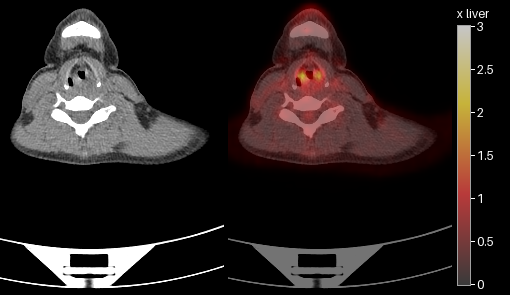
PET/CT with FDG, axial view; left: CT; right: fused PET/CT.
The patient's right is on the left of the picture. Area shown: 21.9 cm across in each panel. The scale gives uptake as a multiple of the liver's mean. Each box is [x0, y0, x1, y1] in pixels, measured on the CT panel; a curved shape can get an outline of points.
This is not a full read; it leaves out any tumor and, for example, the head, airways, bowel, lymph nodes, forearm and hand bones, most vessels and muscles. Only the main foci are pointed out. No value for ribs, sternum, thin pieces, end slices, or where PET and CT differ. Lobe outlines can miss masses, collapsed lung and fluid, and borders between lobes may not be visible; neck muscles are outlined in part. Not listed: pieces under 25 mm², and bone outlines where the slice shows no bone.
Level of the lower cervical spine.
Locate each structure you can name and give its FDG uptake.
On this slice:
- Left deep back muscles (part): [90, 129, 113, 149]; mean uptake 0.3 times the liver's
- Right deep back muscles (part): [51, 130, 73, 146]; mean uptake 0.3 times the liver's
- Cervical vertebrae (parts of two levels): [54, 94, 98, 109] and [73, 106, 115, 129] and [51, 109, 67, 117] and [53, 115, 73, 125] and [76, 127, 86, 134]; mean uptake 0.6 times the liver's
There is a focus of increased uptake at the level of the lower neck, near the midline, in front of the spine (peak uptake 2.1 times the liver's mean), at [69, 71, 78, 81]. Focal uptake at the level of the lower neck, near the midline, in front of the spine, at [86, 71, 93, 79]: peak uptake 1.8 times the liver's mean.